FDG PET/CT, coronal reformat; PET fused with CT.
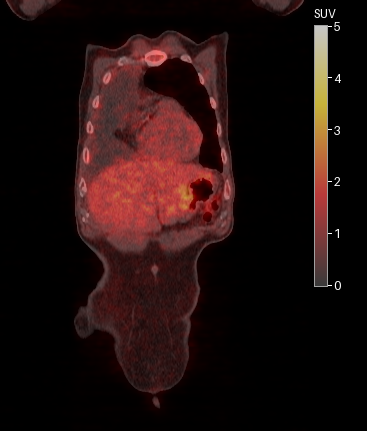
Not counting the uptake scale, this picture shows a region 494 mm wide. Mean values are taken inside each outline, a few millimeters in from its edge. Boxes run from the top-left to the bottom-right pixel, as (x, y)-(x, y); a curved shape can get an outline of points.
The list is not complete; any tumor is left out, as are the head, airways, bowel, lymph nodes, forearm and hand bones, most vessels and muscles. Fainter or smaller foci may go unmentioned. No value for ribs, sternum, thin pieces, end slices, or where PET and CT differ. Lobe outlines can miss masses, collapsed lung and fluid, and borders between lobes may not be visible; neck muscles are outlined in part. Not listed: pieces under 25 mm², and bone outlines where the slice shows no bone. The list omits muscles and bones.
The plane lies in the front part of the trunk.
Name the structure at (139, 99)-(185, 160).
Right ventricle, SUVmean about 1.2.
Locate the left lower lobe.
At (206, 161)-(222, 170).
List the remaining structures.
Left ventricle: (178, 124)-(198, 155); SUVmean about 1.1
Stomach: (172, 172)-(217, 222); SUVmean about 1.2
Liver: (87, 157)-(206, 244); SUVmean about 1.7
Myocardium: (170, 118)-(203, 156); SUVmean about 1.1
Left upper lobe: outline (173, 58) (186, 62) (193, 67) (199, 83) (207, 94) (208, 102) (215, 118) (215, 132) (221, 160) (211, 160) (207, 164) (200, 162) (199, 156) (204, 133) (194, 116) (174, 95) (159, 93) (145, 83) (145, 73) (150, 67) (160, 66) (166, 60) (172, 60); SUVmean about 0.2